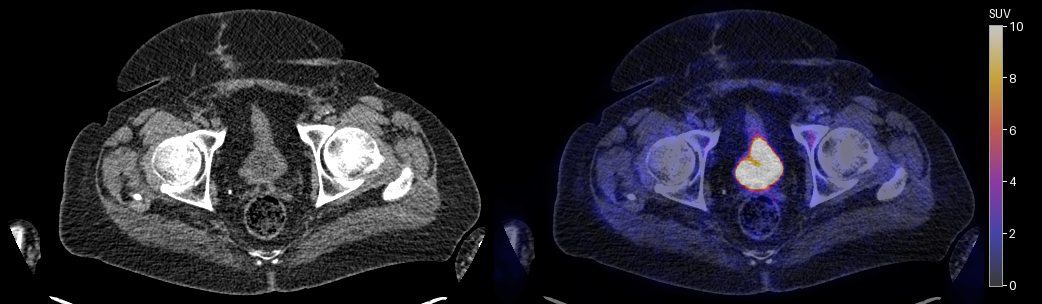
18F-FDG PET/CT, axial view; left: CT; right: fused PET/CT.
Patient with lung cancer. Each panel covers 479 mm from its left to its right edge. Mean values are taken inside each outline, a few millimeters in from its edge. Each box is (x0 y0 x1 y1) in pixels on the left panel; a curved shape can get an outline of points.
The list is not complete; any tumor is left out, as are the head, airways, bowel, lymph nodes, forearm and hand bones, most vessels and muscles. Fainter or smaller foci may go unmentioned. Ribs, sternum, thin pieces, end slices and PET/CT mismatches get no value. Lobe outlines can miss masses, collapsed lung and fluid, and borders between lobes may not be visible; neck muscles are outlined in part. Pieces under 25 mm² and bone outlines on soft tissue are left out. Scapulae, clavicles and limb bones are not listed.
The slice passes through the pelvis.
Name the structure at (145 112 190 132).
Right iliopsoas, SUVmean about 1.0.
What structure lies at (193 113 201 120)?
Right iliac or femoral artery.
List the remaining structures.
Left iliac or femoral artery: (322 104 333 114)
Right iliac or femoral vein: (199 118 207 126)
Left hip bone: outline 297,124 327,124 334,128 325,151 328,162 335,171 359,178 362,183 354,190 317,206 320,193 317,163 311,146 301,139; SUVmean about 1.6
Right gluteus maximus: (114 210 240 266); SUVmean about 0.9
Left gluteus maximus: outline 424,193 432,195 433,209 429,217 417,225 354,238 312,260 294,257 299,244 313,230 333,219 395,204; SUVmean about 0.7
Coccyx or lowest sacrum: (251 250 282 262)
Left iliopsoas: (341 104 377 126); SUVmean about 0.9
Right hip bone: (162 129 225 209); SUVmean about 1.3
Right gluteus minimus: (127 170 150 194)
Right gluteus medius: (102 162 136 206); SUVmean about 1.3
Left iliac or femoral vein: (313 110 324 120)
There is increased uptake at (241 136 289 191) (peak over SUV 10, where the scale ends).